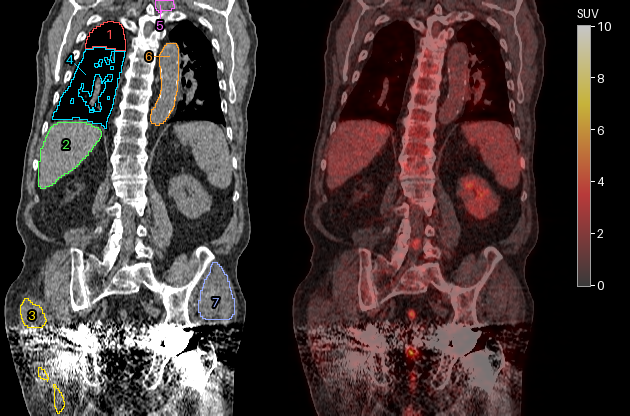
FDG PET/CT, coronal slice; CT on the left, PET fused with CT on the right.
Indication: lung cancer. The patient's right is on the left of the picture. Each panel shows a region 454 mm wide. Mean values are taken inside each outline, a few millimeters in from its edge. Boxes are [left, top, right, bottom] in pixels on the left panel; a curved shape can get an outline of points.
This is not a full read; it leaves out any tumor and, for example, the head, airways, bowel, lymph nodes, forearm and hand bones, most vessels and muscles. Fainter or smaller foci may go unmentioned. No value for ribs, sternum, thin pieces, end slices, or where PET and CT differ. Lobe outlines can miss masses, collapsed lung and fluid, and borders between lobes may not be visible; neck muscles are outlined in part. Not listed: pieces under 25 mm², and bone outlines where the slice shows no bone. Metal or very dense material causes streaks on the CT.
The plane lies in the back part of the trunk.
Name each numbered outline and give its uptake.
1: right upper lobe, SUVmean about 0.7, well below the liver
2: liver, SUVmean about 2.1
3: right gluteus maximus, SUVmean about 0.8
4: right lower lobe, SUVmean about 0.7, well below the liver
5: left deep back muscles, SUVmean about 0.8
6: aorta, SUVmean about 1.5, below the liver
7: left gluteus medius, SUVmean about 0.8
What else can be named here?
Left kidney: [169, 174, 211, 218]; SUVmean about 2.4, similar to the liver
Left lower lobe: [169, 24, 225, 125]; SUVmean about 0.8, well below the liver
Left upper lobe: [175, 21, 191, 27]
Spleen: [173, 122, 231, 188]; SUVmean about 2.0, similar to the liver
Right deep back muscles: [124, 0, 146, 12]; SUVmean about 0.6
Right gluteus medius: [40, 249, 70, 319]; SUVmean about 0.9
Left gluteus minimus: [188, 292, 199, 323]; SUVmean about 0.8
Left psoas: [148, 182, 169, 246]; SUVmean about 0.9
Left iliacus: [169, 260, 197, 284]; SUVmean about 0.8
Right psoas: [94, 180, 108, 211]; SUVmean about 0.9
Left hip bone: outline 200,245 204,245 211,251 213,259 199,277 188,298 187,316 192,324 190,333 185,338 184,336 179,336 173,341 170,347 173,355 164,365 156,385 152,389 146,389 142,382 153,363 153,350 151,349 151,339 153,337 151,332 159,324 162,324 167,316 163,292 166,287 171,289 183,287 195,276 200,265 195,251; SUVmean about 1.1
Right hip bone: [65, 322, 103, 385]; SUVmean about 1.0
Right ilium: [70, 247, 86, 310]; SUVmean about 1.6
Sacrum: [82, 255, 160, 304]; SUVmean about 1.4
Left femur: [164, 332, 215, 396]; SUVmean about 0.4
Left scapula: outline 228,0 234,0 227,15 227,27 232,39 233,68 231,78 235,94 233,102 229,100 229,79 232,60 231,43 230,37 227,35 225,17 211,8 199,6 200,4 206,4 213,9 223,11 227,8
Right scapula: outline 69,0 74,0 81,8 78,8 70,19 64,44 59,54 58,80 56,81 55,69 59,49 68,21 73,12 73,6 and [89, 0, 97, 6]
Vertebrae (parts of 15 levels): [146, 4, 154, 14] and [127, 11, 135, 16] and [151, 11, 169, 23] and [139, 15, 147, 23] and [137, 24, 157, 48] and [130, 45, 156, 63] and [126, 60, 154, 72] and [124, 73, 153, 89] and [119, 90, 150, 108] and [118, 105, 147, 125] and [115, 120, 146, 141] and [111, 141, 144, 158] and [111, 159, 145, 179] and [112, 180, 146, 200] and [126, 201, 145, 214] and [108, 202, 119, 216] and [107, 219, 121, 243] and [137, 225, 145, 235] and [95, 227, 102, 233] and [104, 236, 119, 256] and [136, 242, 150, 258]; SUVmean about 2.3
Right ribs: [87, 15, 98, 25] and [121, 19, 135, 29] and [75, 32, 84, 42] and [70, 51, 77, 61] and [64, 71, 70, 83] and [53, 92, 58, 104] and [42, 122, 46, 134] and [33, 159, 36, 170]
Left ribs: [170, 13, 182, 20] and [200, 19, 212, 31] and [158, 26, 165, 38] and [213, 39, 218, 51] and [217, 62, 222, 72] and [219, 81, 225, 89] and [221, 101, 226, 113] and [227, 127, 231, 140] and [232, 157, 236, 168] and [233, 191, 238, 200]
Increased uptake in or close to the left kidney lies at [178, 184, 183, 186] and [191, 193, 194, 196]; highest among them: peak SUV 4.4 in this picture.
There is also increased uptake at [120, 349, 125, 355] and [122, 311, 124, 316] (highest among them: peak SUV 5.7 in this picture), outside the named organs.